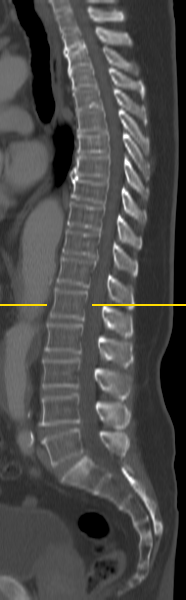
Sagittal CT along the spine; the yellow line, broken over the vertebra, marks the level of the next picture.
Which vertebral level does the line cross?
Level: L1.
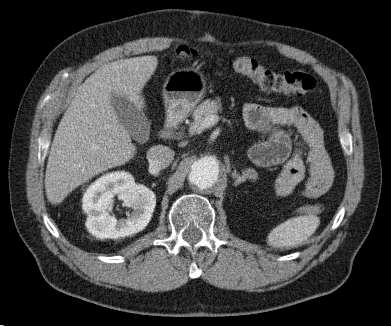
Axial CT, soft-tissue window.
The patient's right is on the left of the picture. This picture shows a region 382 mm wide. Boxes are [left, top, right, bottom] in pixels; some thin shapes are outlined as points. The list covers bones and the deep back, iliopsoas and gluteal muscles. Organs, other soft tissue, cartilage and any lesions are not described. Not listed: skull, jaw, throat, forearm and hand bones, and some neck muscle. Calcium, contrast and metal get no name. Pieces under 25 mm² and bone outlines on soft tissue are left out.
Part of T12: [190, 265, 199, 277]. L1 vertebra: [154, 194, 227, 253]. Left 10th rib: [340, 137, 352, 151]. The left 11th rib is at [333, 208, 344, 227]. The left 12th rib is at [280, 252, 299, 259]. Right 10th rib: [39, 140, 47, 157]. Right 11th rib at [43, 215, 58, 236]. Right 12th rib at [99, 257, 122, 262]. The left deep back muscles are at [202, 248, 281, 287]. Right deep back muscles: [88, 251, 187, 288]. The right psoas is at [159, 223, 164, 230].